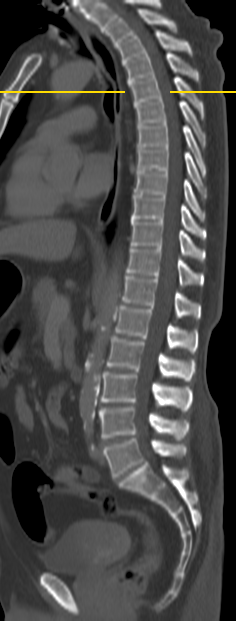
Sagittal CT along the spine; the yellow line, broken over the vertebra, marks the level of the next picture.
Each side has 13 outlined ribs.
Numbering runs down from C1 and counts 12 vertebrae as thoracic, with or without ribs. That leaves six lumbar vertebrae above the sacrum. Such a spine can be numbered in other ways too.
The slice is at T5.
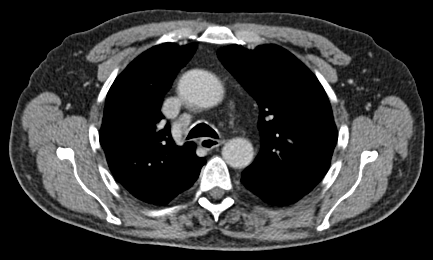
CT, axial slice, soft-tissue window.
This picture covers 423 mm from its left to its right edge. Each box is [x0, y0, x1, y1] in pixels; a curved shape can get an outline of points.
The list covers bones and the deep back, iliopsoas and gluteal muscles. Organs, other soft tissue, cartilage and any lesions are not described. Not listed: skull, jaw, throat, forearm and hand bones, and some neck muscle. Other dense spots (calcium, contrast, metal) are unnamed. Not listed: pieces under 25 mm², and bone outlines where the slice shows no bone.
[{"structure": "T5 vertebra", "location": "[201, 158, 230, 190] and [199, 201, 233, 220]"}, {"structure": "left 3rd rib", "location": "[317, 73, 336, 101]"}, {"structure": "left 4th rib", "location": "[338, 126, 346, 147]"}, {"structure": "left 5th rib", "location": "[323, 162, 340, 190]"}, {"structure": "right 2nd rib", "location": "[155, 36, 171, 44]"}, {"structure": "right 3rd rib", "location": "[98, 70, 117, 101]"}, {"structure": "right 4th rib", "location": "[90, 128, 98, 152]"}, {"structure": "right 5th rib", "location": "[99, 168, 118, 196]"}, {"structure": "right 6th rib", "location": "[155, 206, 184, 215] and [194, 188, 201, 199]"}, {"structure": "sternum", "location": "[199, 26, 238, 43]"}, {"structure": "left scapula", "location": "outline 364,151 375,151 377,155 374,160 364,165 360,180 353,191 333,209 328,218 328,226 319,229 334,205 355,184"}, {"structure": "right scapula", "location": "outline 59,148 71,149 79,179 118,219 117,223 107,219 106,211 100,202 81,186 74,174 72,163 57,155"}, {"structure": "left deep back muscles", "location": "[223, 208, 260, 229]"}, {"structure": "right deep back muscles", "location": "[175, 208, 211, 229]"}]